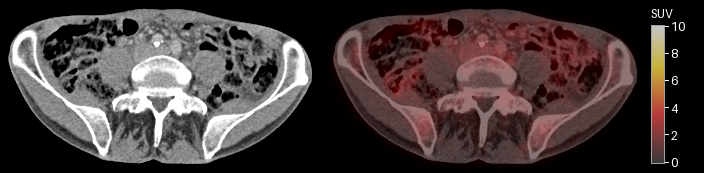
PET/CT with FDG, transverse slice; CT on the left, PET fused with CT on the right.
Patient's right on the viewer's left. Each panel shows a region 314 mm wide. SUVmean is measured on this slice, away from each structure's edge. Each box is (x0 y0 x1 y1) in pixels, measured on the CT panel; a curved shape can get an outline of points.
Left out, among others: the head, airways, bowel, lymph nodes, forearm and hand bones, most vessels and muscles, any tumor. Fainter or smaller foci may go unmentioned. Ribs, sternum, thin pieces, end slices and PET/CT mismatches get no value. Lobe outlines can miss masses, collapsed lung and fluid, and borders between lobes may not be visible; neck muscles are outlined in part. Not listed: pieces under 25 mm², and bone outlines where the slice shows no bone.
The slice passes through the pelvis.
| Structure | Location | Uptake |
|---|---|---|
| left common iliac artery | (171 40 182 54) | - |
| right common iliac artery | (151 34 162 47) | - |
| left iliac vein | (154 46 169 53) | - |
| right iliac vein | (134 45 150 59) | - |
| left deep back muscles | (163 129 198 161) | SUVmean 0.5 |
| right deep back muscles | (114 120 150 159) | SUVmean 0.5 |
| left gluteus medius | outline 294,88 298,88 298,93 286,110 235,144 225,144 228,134 240,123 | SUVmean 0.6 |
| right gluteus medius | outline 20,71 29,75 84,123 89,132 86,138 80,138 51,118 37,104 20,79 | SUVmean 0.7 |
| left psoas | (193 52 224 87) | SUVmean 0.8 |
| left iliacus | outline 279,63 283,66 281,76 275,90 266,98 246,110 223,111 220,108 223,103 233,99 258,97 274,78 | SUVmean 0.8 |
| right iliopsoas | (97 46 132 87) and outline 46,71 52,72 66,91 90,92 95,95 98,102 85,104 68,98 54,87 | SUVmean 0.9 |
| left ilium | outline 287,40 298,43 303,51 306,82 294,85 233,125 224,135 218,150 209,159 205,158 203,134 213,117 243,114 263,103 276,90 284,74 284,43 | SUVmean 1.1 |
| right ilium | outline 25,29 36,32 36,61 45,79 76,105 98,108 106,115 110,129 106,153 100,154 87,123 76,111 24,68 14,64 14,40 | SUVmean 1.2 |
| vertebrae (parts of two levels) | (133 55 190 82) and outline 139,88 181,89 201,100 206,111 182,111 178,105 173,105 162,117 161,134 158,144 154,145 156,117 150,107 142,105 138,111 113,108 114,99 and (173 106 181 113) | SUVmean 1.4 |